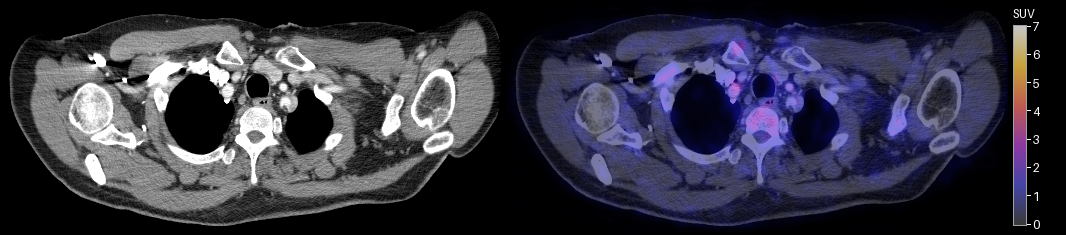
FDG PET/CT, axial slice; left: CT; right: fused PET/CT.
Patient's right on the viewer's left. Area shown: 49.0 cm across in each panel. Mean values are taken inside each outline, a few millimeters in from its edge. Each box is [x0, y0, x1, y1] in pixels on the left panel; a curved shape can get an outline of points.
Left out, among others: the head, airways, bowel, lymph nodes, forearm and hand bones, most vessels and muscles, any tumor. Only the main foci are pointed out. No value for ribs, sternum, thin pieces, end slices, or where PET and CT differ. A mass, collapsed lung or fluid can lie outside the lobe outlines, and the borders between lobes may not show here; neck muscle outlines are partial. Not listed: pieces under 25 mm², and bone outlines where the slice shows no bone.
The slice passes through the thoracic inlet.
Upper lobe of the left lung, [287, 93, 330, 152], mean SUV 0.3. Upper lobe of the right lung [167, 74, 232, 153]: mean SUV 0.3. The left lobe of the thyroid is at [262, 57, 281, 84], mean SUV 1.3. Right lobe of the thyroid: [253, 57, 261, 71]. Left paraspinal muscles [259, 150, 290, 180]: mean SUV 0.7. Right paraspinal muscles [218, 150, 249, 181]: mean SUV 0.8. The left clavicle is at [277, 48, 314, 71], mean SUV 1.1. The right clavicle is at [216, 42, 241, 63], mean SUV 1.7. Left humerus, [410, 69, 454, 132], mean SUV 0.3. Right humerus, [69, 83, 112, 135], mean SUV 0.3. Left scapula, [418, 119, 452, 154] and [381, 96, 403, 136], mean SUV 1.0. Right scapula [89, 122, 137, 149] and [84, 154, 105, 184]: mean SUV 0.8. The vertebrae (parts of two levels) are at outline 250,108 261,108 270,114 270,132 277,142 268,144 258,153 253,165 255,183 251,183 250,154 236,143 236,137 242,133 241,117 and [224, 148, 233, 163], mean SUV 1.9. The right ribs are at [187, 59, 209, 73] and [154, 88, 167, 110] and [170, 145, 224, 163]. Left ribs at [314, 87, 330, 103] and [274, 121, 280, 131] and [325, 134, 340, 149].